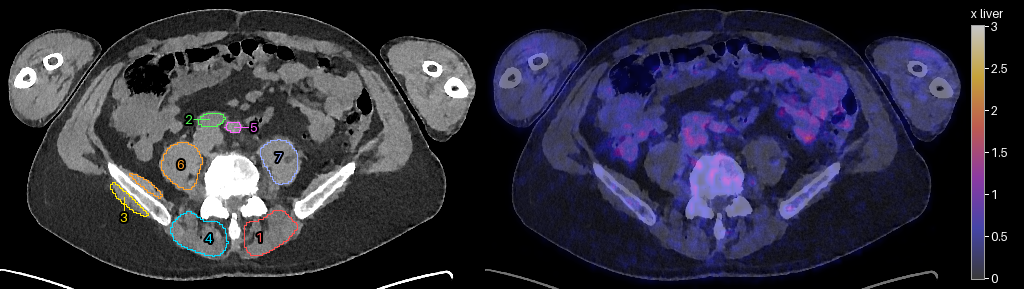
PET/CT with FDG, axial view; CT on the left, PET fused with CT on the right.
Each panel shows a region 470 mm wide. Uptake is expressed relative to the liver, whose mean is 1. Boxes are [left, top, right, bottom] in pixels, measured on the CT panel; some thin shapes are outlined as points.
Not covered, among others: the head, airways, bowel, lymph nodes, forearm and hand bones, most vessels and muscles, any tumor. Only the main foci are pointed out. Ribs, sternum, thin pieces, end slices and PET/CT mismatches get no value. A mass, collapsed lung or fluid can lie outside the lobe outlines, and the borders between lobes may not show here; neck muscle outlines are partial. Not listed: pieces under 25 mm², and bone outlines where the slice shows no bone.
Level of the iliac crests.
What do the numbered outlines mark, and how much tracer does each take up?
1: left deep back muscles, mean uptake 0.3 times the liver's
2: right common iliac artery, mean uptake 0.8 times the liver's
3: right gluteus medius
4: right deep back muscles, mean uptake 0.3 times the liver's
5: left common iliac artery
6: right psoas and iliacus, mean uptake 0.2 times the liver's
7: left psoas, mean uptake 0.2 times the liver's
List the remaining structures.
Right common iliac vein: [197, 136, 203, 144]
Left ilium: outline 350,162 354,162 353,173 313,212 303,218 297,216 295,204 298,200 313,193; mean uptake 0.5 times the liver's
Right ilium: outline 109,162 165,207 169,214 168,224 161,224 153,218 110,175; mean uptake 0.5 times the liver's
Vertebrae (parts of two levels): [204, 154, 259, 196] and [249, 196, 266, 213] and [201, 197, 217, 218] and [206, 202, 228, 218] and [241, 204, 260, 216] and [229, 213, 239, 238]; mean uptake 0.7 times the liver's